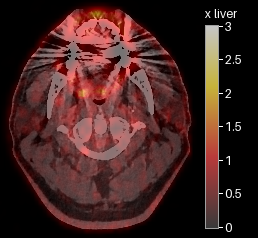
FDG PET/CT, axial slice; fused image.
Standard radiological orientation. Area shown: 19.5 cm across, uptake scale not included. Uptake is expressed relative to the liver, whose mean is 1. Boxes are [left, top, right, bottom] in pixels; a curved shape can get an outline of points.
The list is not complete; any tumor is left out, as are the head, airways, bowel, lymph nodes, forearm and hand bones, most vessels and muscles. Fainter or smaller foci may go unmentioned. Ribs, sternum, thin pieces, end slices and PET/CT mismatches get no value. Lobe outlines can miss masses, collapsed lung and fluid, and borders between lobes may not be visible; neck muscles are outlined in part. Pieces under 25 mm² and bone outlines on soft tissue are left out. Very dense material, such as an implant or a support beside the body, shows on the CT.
Level of the upper cervical spine.
| Structure | Location |
|---|---|
| cervical vertebrae (parts of two levels) | [100, 118, 128, 157] and [73, 120, 87, 142] and [94, 120, 107, 133] |
A focus of increased uptake lies at the level of the upper neck, over 4 cm in front of the spine, near the midline, at [89, 10, 103, 18]; up to 1.9 x liver.